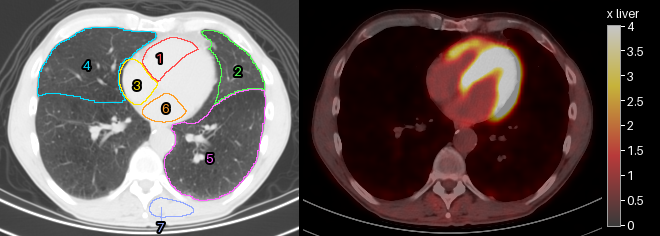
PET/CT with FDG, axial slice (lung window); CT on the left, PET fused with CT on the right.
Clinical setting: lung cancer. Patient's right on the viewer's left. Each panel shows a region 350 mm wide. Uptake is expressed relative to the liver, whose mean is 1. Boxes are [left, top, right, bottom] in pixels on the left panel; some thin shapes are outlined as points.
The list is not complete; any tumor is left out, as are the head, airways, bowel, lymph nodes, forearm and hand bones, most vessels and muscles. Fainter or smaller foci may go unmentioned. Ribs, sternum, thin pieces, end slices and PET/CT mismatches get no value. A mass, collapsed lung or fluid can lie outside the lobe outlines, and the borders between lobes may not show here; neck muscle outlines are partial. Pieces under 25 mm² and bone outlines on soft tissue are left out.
The slice passes through the chest.
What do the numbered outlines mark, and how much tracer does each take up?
1: right ventricle, mean uptake 2.0 times the liver's
2: left upper lobe, mean uptake 0.3 times the liver's
3: right atrium, mean uptake 0.8 times the liver's
4: right middle lobe, mean uptake 0.2 times the liver's
5: left lower lobe, mean uptake 0.3 times the liver's
6: left atrium, mean uptake 0.9 times the liver's
7: left deep back muscles, mean uptake 0.5 times the liver's
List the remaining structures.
Right lower lobe: [35, 94, 150, 199]; mean uptake 0.3 times the liver's
Myocardium: outline 197,50 212,57 216,67 216,81 205,105 193,113 187,113 206,91 209,81 207,64 199,59 179,76 161,83 161,79 183,58; over 4 x liver, where the scale ends
Left ventricle: [161, 60, 208, 109]; mean uptake 2.1 times the liver's
Aorta: [149, 128, 174, 153]; mean uptake 0.6 times the liver's
Right deep back muscles: [104, 196, 140, 216]; mean uptake 0.6 times the liver's
Sternum: [137, 19, 165, 30]
Vertebrae (parts of two levels): [131, 149, 160, 167] and [131, 172, 152, 178] and [131, 182, 140, 189] and [151, 182, 161, 190] and [131, 189, 161, 207]
Right ribs: [31, 58, 41, 77] and [29, 97, 36, 115] and [31, 133, 38, 155] and [106, 175, 131, 200] and [47, 180, 74, 204]
Left ribs: [236, 36, 251, 51] and [262, 67, 272, 84] and [266, 103, 272, 119] and [260, 136, 267, 153] and [225, 175, 252, 203] and [161, 176, 185, 200]